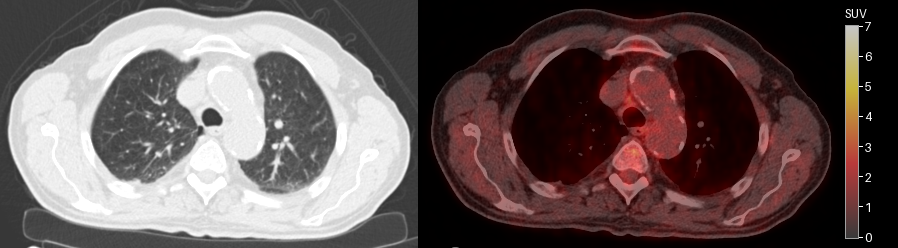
PET/CT with FDG, transverse slice (lung window); CT on the left, PET fused with CT on the right.
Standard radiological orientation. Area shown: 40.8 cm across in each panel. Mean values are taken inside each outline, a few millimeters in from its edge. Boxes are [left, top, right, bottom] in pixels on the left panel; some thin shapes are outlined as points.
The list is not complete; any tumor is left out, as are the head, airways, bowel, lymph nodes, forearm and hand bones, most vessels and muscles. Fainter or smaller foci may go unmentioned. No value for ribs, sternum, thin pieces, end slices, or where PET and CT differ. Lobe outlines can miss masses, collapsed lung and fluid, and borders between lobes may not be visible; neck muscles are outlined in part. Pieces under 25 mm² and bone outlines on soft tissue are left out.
Chest.
| Structure | Location | Uptake |
|---|---|---|
| left upper lobe | [238, 51, 336, 194] | SUVmean about 0.5 |
| right upper lobe | [91, 50, 204, 183] | SUVmean about 0.5 |
| aorta | [209, 68, 264, 158] | SUVmean about 1.5 |
| left deep back muscles | [212, 191, 247, 217] | SUVmean about 0.9 |
| right deep back muscles | [165, 188, 200, 212] | SUVmean about 0.8 |
| left scapula | outline 367,149 376,150 377,155 362,165 359,172 358,185 336,206 327,211 319,224 304,223 303,221 317,216 334,206 341,196 356,184 360,157 | - |
| right scapula | outline 47,123 57,129 54,155 65,176 85,199 101,205 107,212 81,209 74,204 78,199 77,193 53,160 54,139 41,130 | SUVmean about 1.1 |
| sternum | [186, 35, 245, 57] | - |
| vertebrae (parts of two levels) | [191, 141, 225, 172] and [189, 174, 197, 180] and outline 188,176 201,184 208,185 223,181 225,184 215,190 205,203 203,196 189,183 and [215, 178, 224, 181] and [172, 185, 180, 189] | SUVmean about 2.2 |
| right ribs | [103, 48, 140, 90] and [81, 133, 94, 166] and [109, 182, 139, 197] | - |
| left ribs | [285, 47, 314, 77] and [337, 124, 345, 153] and [309, 178, 328, 197] and [244, 190, 276, 206] | - |